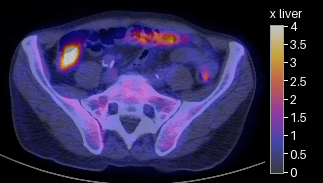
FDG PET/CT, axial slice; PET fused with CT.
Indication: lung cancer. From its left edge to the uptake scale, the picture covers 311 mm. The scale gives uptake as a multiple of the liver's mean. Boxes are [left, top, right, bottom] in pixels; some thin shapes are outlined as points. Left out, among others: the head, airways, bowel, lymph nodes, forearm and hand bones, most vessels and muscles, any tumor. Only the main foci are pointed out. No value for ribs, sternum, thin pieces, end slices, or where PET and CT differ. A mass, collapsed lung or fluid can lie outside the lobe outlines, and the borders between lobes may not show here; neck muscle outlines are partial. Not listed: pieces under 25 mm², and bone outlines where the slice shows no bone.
The slice passes through the pelvis.
[{"structure": "left iliac artery", "location": "[156, 68, 167, 78]"}, {"structure": "right iliac artery", "location": "[101, 55, 113, 67]"}, {"structure": "left iliac vein", "location": "[146, 73, 162, 86]"}, {"structure": "right iliac vein", "location": "[102, 69, 114, 82]"}, {"structure": "left paraspinal muscles", "location": "[133, 137, 153, 159]", "uptake": "about 0.6 x liver"}, {"structure": "right paraspinal muscles", "location": "[104, 134, 124, 157]", "uptake": "about 0.7 x liver"}, {"structure": "left gluteus maximus", "location": "[176, 140, 205, 154]"}, {"structure": "right gluteus maximus", "location": "[52, 133, 82, 153]"}, {"structure": "left gluteus medius", "location": "outline 243,72 250,78 249,90 228,116 206,134 183,140 182,136 187,128 223,99 235,87", "uptake": "about 0.4 x liver"}, {"structure": "right gluteus medius", "location": "outline 17,70 21,70 40,93 74,123 76,135 59,132 40,118 17,85", "uptake": "about 0.4 x liver"}, {"structure": "right gluteus minimus", "location": "[25, 58, 38, 86]"}, {"structure": "left psoas muscle", "location": "[165, 65, 191, 90]", "uptake": "about 0.4 x liver"}, {"structure": "left iliacus muscle", "location": "[184, 81, 219, 100]"}, {"structure": "right psoas muscle", "location": "[75, 62, 100, 86]", "uptake": "about 0.5 x liver"}, {"structure": "right iliacus muscle", "location": "[54, 86, 82, 97]"}, {"structure": "left iliac bone", "location": "outline 231,42 241,45 243,53 237,61 230,84 181,131 175,146 164,155 159,155 155,150 155,143 163,125 183,103 204,100 221,82 229,61", "uptake": "about 1.1 x liver"}, {"structure": "right iliac bone", "location": "outline 30,36 35,36 41,68 51,87 59,95 77,100 96,121 102,143 99,153 90,151 84,145 75,122 32,73 22,46 22,41", "uptake": "about 1.0 x liver"}, {"structure": "sacrum", "location": "[81, 75, 179, 148]", "uptake": "about 1.2 x liver"}]
There is increased uptake outside the named organs at [60, 43, 79, 69] and [135, 32, 177, 43] (brightest of these: peak above the display maximum of 4 x liver).